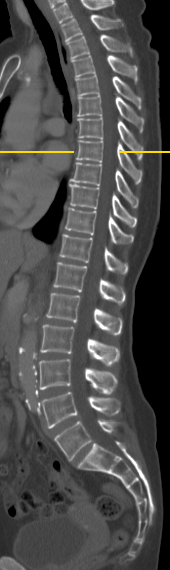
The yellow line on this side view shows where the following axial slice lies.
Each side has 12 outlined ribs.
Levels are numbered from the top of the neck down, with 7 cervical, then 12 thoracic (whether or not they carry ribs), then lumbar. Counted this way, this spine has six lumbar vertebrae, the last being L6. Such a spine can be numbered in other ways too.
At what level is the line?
The slice is at T8.
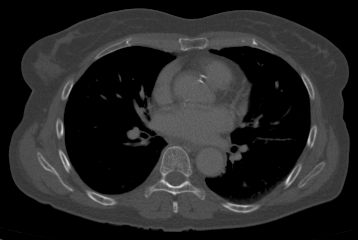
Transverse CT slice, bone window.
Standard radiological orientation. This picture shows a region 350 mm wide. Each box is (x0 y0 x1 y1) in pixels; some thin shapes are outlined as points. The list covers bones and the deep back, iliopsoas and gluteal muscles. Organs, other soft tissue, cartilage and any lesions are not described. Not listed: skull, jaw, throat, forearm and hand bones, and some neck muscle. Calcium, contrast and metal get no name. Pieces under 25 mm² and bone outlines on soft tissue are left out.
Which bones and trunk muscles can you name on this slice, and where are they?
Anatomy:
- Part of T7: (172 202 178 211)
- T8 vertebra: (160 146 191 176) and (145 178 204 199)
- Left 4th rib: (252 38 268 51)
- Left 5th rib: (302 74 313 99)
- Left 6th rib: (308 126 316 147)
- Left 7th rib: (285 165 301 187)
- Left 8th rib: (223 203 258 211)
- Right 4th rib: (95 38 130 57)
- Right 5th rib: (62 80 73 99)
- Right 6th rib: (55 118 62 137)
- Right 7th rib: (59 151 70 171)
- Right 8th rib: (86 191 115 205)
- Sternum: (178 37 207 50)
- Left scapula: (300 163 323 185)
- Right scapula: (38 153 71 189)
- Left deep back muscles: (180 195 215 214)
- Right deep back muscles: (134 192 170 213)